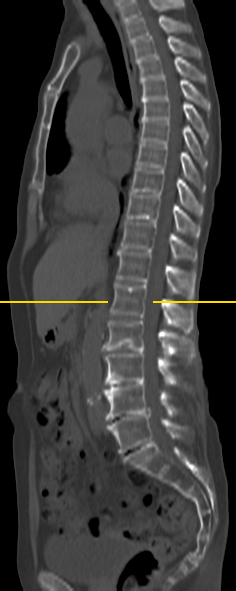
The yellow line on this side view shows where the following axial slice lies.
The line crosses the L1 vertebral body.
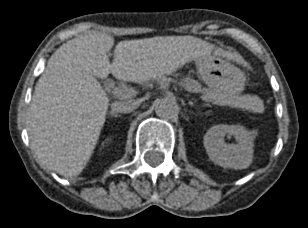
CT, axial slice, soft-tissue window.
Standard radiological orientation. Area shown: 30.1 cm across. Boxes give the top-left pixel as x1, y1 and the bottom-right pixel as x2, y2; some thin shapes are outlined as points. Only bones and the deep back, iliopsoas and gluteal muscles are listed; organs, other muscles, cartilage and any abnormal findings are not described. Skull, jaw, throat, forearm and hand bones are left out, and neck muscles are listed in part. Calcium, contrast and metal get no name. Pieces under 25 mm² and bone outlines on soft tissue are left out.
The L1 vertebra is at x1=111 y1=119 x2=179 y2=182. Left 8th rib: x1=271 y1=77 x2=278 y2=90. The left 9th rib is at x1=277 y1=104 x2=281 y2=116. The left 10th rib is at x1=276 y1=138 x2=281 y2=154. Left 11th rib at x1=236 y1=174 x2=253 y2=183. Right 8th rib at x1=34 y1=60 x2=44 y2=74. Right 9th rib at x1=25 y1=89 x2=30 y2=100. The right 10th rib is at x1=22 y1=129 x2=27 y2=143. The right 11th rib is at x1=53 y1=174 x2=67 y2=183. The left deep back muscles are at x1=160 y1=175 x2=216 y2=207. The right deep back muscles are at x1=85 y1=180 x2=149 y2=207.